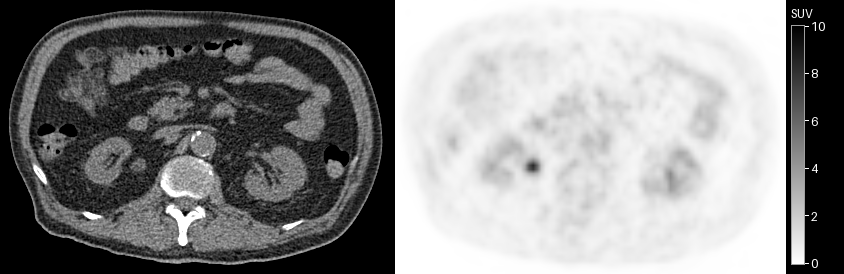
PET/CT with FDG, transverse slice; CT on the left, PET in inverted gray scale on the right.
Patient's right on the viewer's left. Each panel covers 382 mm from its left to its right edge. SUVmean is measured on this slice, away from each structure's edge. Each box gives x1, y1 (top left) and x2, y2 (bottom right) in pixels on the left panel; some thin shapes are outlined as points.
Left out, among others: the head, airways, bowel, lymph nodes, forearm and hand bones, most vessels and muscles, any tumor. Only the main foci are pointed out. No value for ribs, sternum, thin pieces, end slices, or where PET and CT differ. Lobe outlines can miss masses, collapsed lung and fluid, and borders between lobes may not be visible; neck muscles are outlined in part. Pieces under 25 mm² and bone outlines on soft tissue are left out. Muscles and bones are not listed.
The slice passes through the abdomen.
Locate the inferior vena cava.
At x1=157 y1=124 x2=180 y2=136.
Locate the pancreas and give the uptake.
At x1=148 y1=97 x2=190 y2=120; SUVmean 1.9.
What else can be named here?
Aorta: x1=190 y1=131 x2=215 y2=156; SUVmean 2.2
Right kidney: x1=84 y1=137 x2=130 y2=184; SUVmean 2.4
Left kidney: x1=244 y1=146 x2=306 y2=200; SUVmean 2.4
Increased uptake in or close to the left kidney lies at x1=274 y1=172 x2=277 y2=183; peak SUV 4.5 in this picture.
Further areas of uptake in the abdomen or pelvis: x1=131 y1=159 x2=144 y2=172; peak SUV 8.3 in this picture.